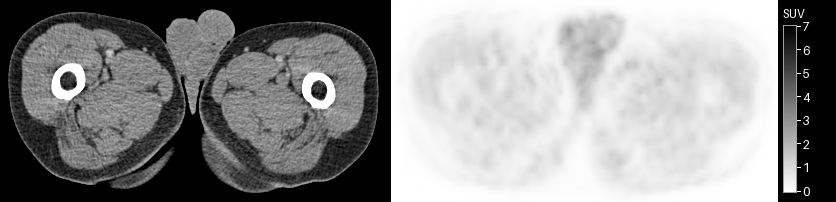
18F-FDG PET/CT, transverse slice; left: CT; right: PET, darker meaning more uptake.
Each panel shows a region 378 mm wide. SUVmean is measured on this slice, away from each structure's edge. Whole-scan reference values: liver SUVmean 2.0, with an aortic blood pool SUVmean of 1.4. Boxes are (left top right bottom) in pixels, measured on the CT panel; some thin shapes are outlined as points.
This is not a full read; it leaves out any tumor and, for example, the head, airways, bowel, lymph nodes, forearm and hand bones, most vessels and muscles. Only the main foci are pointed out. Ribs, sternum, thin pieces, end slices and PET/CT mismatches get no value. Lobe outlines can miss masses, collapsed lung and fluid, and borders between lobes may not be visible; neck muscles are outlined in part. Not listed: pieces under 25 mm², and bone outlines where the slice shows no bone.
Upper thighs.
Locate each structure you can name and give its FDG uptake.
[{"structure": "left gluteus maximus", "location": "(267 130 319 169)", "uptake": "SUVmean about 0.7"}, {"structure": "right gluteus maximus", "location": "(64 132 100 165)", "uptake": "SUVmean about 0.6"}, {"structure": "left femur", "location": "(302 72 335 108)", "uptake": "SUVmean about 0.5"}, {"structure": "right femur", "location": "(51 63 85 100)", "uptake": "SUVmean about 0.6"}]